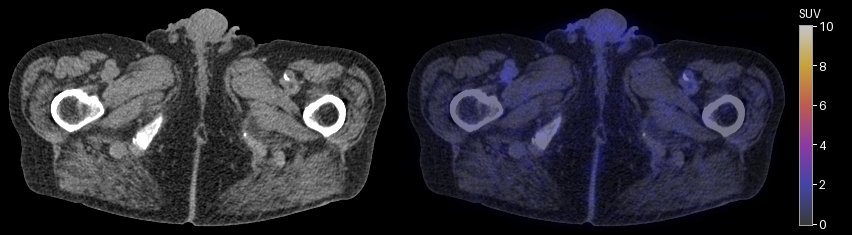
PET/CT with FDG, axial slice; CT on the left, PET fused with CT on the right.
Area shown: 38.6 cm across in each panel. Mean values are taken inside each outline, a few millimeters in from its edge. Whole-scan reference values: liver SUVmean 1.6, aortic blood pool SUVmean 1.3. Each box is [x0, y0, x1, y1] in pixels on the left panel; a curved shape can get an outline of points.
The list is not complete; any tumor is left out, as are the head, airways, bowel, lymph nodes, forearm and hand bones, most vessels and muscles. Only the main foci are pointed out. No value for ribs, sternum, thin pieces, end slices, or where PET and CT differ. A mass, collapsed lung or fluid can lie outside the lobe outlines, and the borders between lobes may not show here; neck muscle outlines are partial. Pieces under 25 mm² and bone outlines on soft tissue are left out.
Pelvic level.
Anatomy and uptake:
Left gluteus maximus: [221, 150, 337, 212]; SUVmean 0.5
Right gluteus maximus: [58, 148, 160, 207]; SUVmean 0.5
Right ischium: [134, 114, 162, 149]
Left femur: [303, 94, 345, 136]; SUVmean 0.6
Right femur: [51, 89, 103, 131]; SUVmean 0.7